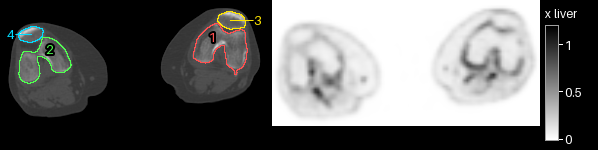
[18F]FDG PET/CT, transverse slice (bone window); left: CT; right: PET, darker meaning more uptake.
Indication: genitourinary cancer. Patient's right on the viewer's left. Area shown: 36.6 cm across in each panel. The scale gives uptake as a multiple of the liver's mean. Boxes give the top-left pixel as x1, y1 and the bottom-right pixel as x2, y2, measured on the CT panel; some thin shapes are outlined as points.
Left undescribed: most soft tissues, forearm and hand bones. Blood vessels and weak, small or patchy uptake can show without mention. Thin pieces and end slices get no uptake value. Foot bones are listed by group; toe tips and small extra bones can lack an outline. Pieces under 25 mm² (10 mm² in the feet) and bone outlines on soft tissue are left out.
Knee region.
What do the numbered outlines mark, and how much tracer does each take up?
1: left femur, mean uptake 0.1 times the liver's
2: right femur, mean uptake 0.1 times the liver's
3: left patella, mean uptake 0.1 times the liver's
4: right patella, mean uptake 0.1 times the liver's